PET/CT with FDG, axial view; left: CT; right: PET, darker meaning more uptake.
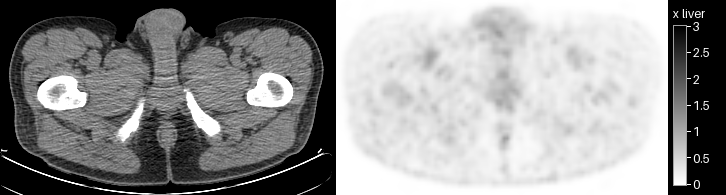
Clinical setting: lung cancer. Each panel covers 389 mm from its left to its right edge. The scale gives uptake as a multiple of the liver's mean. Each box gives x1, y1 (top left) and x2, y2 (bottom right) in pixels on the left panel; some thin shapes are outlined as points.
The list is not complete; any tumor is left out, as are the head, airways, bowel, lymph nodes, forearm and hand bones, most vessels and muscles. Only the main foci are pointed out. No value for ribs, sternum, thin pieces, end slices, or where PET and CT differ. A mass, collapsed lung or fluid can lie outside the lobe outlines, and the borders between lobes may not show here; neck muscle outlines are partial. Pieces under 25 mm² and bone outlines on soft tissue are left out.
Pelvis.
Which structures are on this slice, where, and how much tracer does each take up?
Left gluteus maximus x1=200 y1=116 x2=294 y2=169: mean uptake 0.3 times the liver's. Right gluteus maximus x1=36 y1=118 x2=137 y2=171: mean uptake 0.3 times the liver's. Left inferior pubic (ischiopubic) ramus and ischium, outline 185,90 191,94 197,106 217,123 217,132 209,135 197,125 188,107, mean uptake 0.4 times the liver's. Right inferior pubic (ischiopubic) ramus and ischium at outline 140,104 142,104 142,108 137,126 122,140 119,136 119,130. The left femur is at x1=247 y1=72 x2=292 y2=107, mean uptake 0.4 times the liver's. The right femur is at x1=37 y1=75 x2=85 y2=110, mean uptake 0.5 times the liver's.